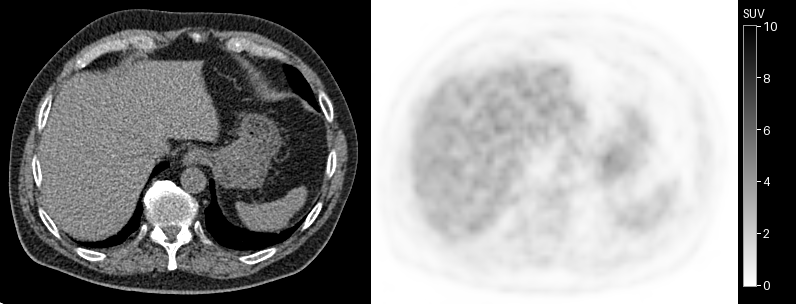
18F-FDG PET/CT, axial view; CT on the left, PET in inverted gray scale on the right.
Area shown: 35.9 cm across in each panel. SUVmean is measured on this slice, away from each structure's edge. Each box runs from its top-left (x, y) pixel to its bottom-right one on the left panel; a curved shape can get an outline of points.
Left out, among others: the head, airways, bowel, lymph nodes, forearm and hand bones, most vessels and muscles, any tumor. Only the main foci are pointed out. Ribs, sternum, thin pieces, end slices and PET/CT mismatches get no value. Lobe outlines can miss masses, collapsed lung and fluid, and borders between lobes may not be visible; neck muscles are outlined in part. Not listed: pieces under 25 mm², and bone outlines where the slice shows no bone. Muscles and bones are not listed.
Level of the lung bases and upper abdomen.
[{"structure": "liver", "location": "(41, 60) to (220, 238)", "uptake": "SUVmean 2.6"}, {"structure": "left lower lobe", "location": "outline (210, 180) (214, 183) (215, 201) (220, 212) (235, 227) (266, 237) (302, 221) (285, 239) (271, 246) (245, 250) (224, 246) (207, 229) (204, 211) (212, 202) (210, 188) (214, 186)", "uptake": "SUVmean 0.7"}, {"structure": "right lower lobe", "location": "outline (138, 203) (142, 205) (139, 224) (125, 239) (111, 246) (93, 247) (83, 244) (100, 242) (115, 236) (130, 221) and (150, 163) to (168, 176)"}, {"structure": "left upper lobe", "location": "outline (284, 66) (291, 66) (303, 77) (311, 90) (316, 107) (293, 90)"}, {"structure": "spleen", "location": "(236, 186) to (306, 229)", "uptake": "SUVmean 1.9"}, {"structure": "stomach", "location": "(215, 114) to (280, 189)", "uptake": "SUVmean 2.4; within 1 cm of its outline or inside it: peak SUV 4.2 in this picture"}, {"structure": "aorta", "location": "(180, 166) to (206, 193)", "uptake": "SUVmean 1.3"}, {"structure": "inferior vena cava", "location": "(150, 139) to (169, 156)", "uptake": "SUVmean 1.8"}]